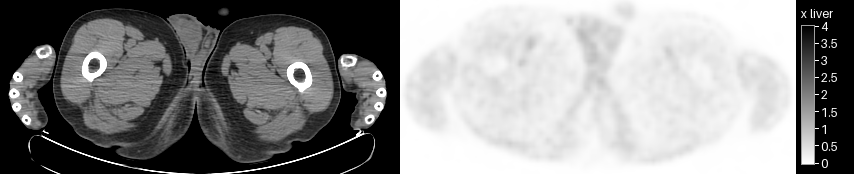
PET/CT with FDG, axial view; left: CT; right: PET, darker meaning more uptake.
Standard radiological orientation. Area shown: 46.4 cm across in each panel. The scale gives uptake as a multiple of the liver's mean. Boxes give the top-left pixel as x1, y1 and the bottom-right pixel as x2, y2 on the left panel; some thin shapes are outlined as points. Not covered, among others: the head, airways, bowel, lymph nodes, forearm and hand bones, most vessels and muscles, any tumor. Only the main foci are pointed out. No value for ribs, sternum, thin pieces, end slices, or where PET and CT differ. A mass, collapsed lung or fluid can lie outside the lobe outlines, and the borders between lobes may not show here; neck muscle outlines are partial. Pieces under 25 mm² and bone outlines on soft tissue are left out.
Upper thighs.
On this slice:
- Left gluteus maximus: x1=263 y1=109 x2=300 y2=137; mean uptake 0.3 times the liver's
- Right gluteus maximus: x1=90 y1=106 x2=123 y2=130; mean uptake 0.4 times the liver's
- Left femur: x1=287 y1=61 x2=311 y2=91; mean uptake 0.2 times the liver's
- Right femur: x1=82 y1=51 x2=106 y2=81; mean uptake 0.2 times the liver's